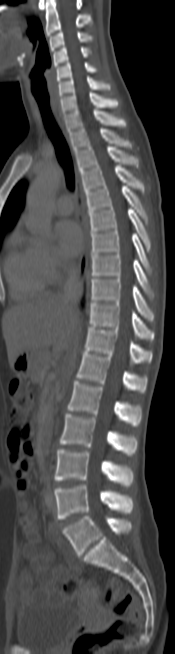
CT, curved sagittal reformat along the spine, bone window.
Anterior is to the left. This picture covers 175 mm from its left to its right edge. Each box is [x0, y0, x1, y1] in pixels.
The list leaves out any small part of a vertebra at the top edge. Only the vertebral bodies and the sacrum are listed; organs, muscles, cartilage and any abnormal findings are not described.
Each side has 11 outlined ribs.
Numbering runs down from C1 and counts 12 vertebrae as thoracic, with or without ribs. That leaves five lumbar vertebrae above the sacrum. Such a spine can be numbered in other ways too.
Vertebral levels from the top down:
C2: [45, 0, 61, 35] (cut by the top edge)
C3: [50, 35, 64, 47]
C4: [54, 51, 66, 62]
C5: [57, 66, 69, 77]
C6: [59, 81, 72, 92]
C7: [62, 96, 75, 110]
T1: [65, 114, 80, 128]
T2: [70, 130, 88, 146]
T3: [75, 150, 95, 167]
T4: [82, 169, 103, 189]
T5: [87, 189, 110, 209]
T6: [90, 210, 114, 230]
T7: [93, 233, 117, 251]
T8: [92, 255, 119, 275]
T9: [92, 281, 119, 299]
T10: [90, 306, 117, 326]
T11: [87, 330, 115, 353]
T12: [78, 356, 108, 380]
L1: [69, 384, 102, 410]
L2: [62, 416, 94, 443]
L3: [56, 450, 88, 479]
L4: [56, 486, 88, 516]
L5: [65, 518, 99, 552]
Sacrum and coccyx: [82, 537, 152, 644]